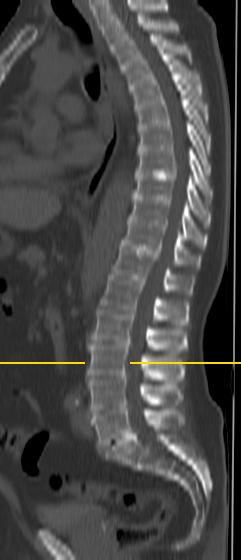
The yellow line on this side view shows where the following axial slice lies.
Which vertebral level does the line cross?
The line crosses the L3 vertebral body.
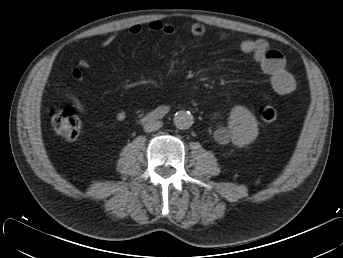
Transverse CT slice, soft-tissue window.
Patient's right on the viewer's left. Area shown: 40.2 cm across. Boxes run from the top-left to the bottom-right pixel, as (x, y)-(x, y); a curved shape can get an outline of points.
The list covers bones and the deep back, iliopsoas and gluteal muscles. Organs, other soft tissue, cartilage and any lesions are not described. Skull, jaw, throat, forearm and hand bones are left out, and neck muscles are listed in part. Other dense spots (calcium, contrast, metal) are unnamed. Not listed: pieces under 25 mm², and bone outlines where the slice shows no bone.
L3: outline (160, 136) (171, 136) (182, 143) (183, 170) (190, 178) (205, 185) (181, 179) (179, 188) (175, 182) (169, 182) (166, 213) (163, 213) (162, 184) (152, 181) (149, 175) (144, 176) (149, 166) (147, 149) (151, 140). The left paraspinal muscles are at (171, 188)-(222, 225). The right paraspinal muscles are at (107, 186)-(160, 221). Left psoas muscle: (190, 144)-(216, 177). The right psoas muscle is at (119, 138)-(144, 175).